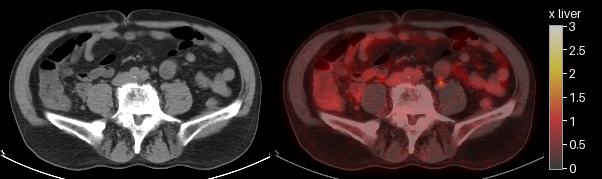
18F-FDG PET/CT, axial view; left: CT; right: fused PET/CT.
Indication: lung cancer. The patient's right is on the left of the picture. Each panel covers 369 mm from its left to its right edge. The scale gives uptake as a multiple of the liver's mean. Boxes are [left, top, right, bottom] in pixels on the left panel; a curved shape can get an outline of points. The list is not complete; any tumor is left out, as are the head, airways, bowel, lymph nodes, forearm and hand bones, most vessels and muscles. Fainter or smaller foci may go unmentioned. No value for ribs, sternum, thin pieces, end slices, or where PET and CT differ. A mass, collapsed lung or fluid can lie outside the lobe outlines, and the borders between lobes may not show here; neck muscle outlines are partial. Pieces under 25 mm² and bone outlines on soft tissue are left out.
Level of the iliac crests.
| Structure | Location | Uptake |
|---|---|---|
| left common iliac artery | [139, 70, 148, 79] | - |
| right common iliac artery | [129, 67, 139, 77] | - |
| right common iliac vein | [117, 76, 123, 82] | - |
| left deep back muscles | [144, 132, 179, 161] | mean uptake 0.3 times the liver's |
| right deep back muscles | [97, 129, 132, 160] | mean uptake 0.3 times the liver's |
| left psoas | [163, 83, 190, 113] | mean uptake 0.3 times the liver's |
| right psoas | [87, 84, 113, 114] | mean uptake 0.3 times the liver's |
| left ilium | outline 236,102 240,104 234,115 208,124 187,142 184,141 180,134 183,124 218,112 | mean uptake 0.5 times the liver's |
| right ilium | [50, 114, 93, 142] | mean uptake 0.6 times the liver's |
| vertebra | outline 129,86 150,88 156,96 158,108 165,115 177,120 163,118 157,120 152,113 132,113 132,121 137,126 141,125 145,119 153,119 153,125 142,138 138,152 135,152 133,130 124,125 121,120 112,118 119,109 123,92 | mean uptake 0.5 times the liver's |